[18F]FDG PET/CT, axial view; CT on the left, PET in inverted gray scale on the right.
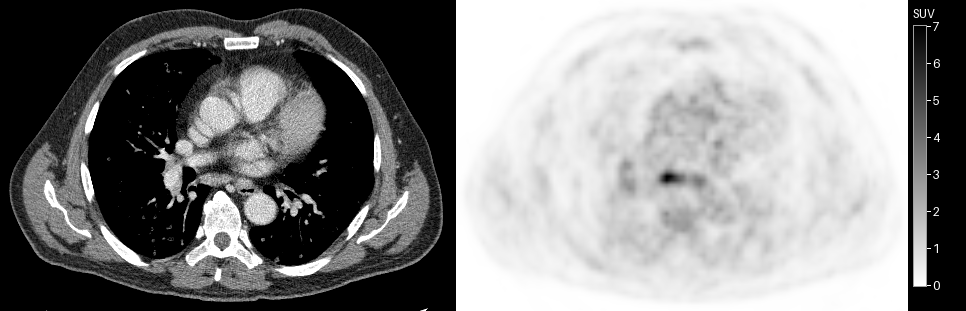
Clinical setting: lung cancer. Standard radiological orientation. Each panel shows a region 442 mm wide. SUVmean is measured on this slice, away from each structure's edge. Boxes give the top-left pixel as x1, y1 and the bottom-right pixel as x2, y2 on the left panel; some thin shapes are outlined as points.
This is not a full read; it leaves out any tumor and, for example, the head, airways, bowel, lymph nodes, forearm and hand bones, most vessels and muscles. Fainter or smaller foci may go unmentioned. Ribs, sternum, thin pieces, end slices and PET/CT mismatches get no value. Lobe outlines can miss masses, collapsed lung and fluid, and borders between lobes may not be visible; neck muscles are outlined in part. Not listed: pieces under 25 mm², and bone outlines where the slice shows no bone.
Thoracic level.
Left lower lobe: x1=251 y1=195 x2=358 y2=263. Right lower lobe, x1=91 y1=164 x2=210 y2=258, SUVmean about 0.9. Right middle lobe, x1=89 y1=59 x2=207 y2=172, SUVmean about 0.7. Left upper lobe x1=283 y1=51 x2=373 y2=203: SUVmean about 0.6. Right upper lobe: x1=144 y1=50 x2=217 y2=72. Myocardium x1=272 y1=87 x2=328 y2=152: SUVmean about 1.3. Left atrium, x1=231 y1=141 x2=265 y2=169, SUVmean about 1.5. Aorta x1=200 y1=96 x2=237 y2=131 and x1=244 y1=193 x2=276 y2=224: SUVmean about 1.9. The junction of the right ventricular outflow tract and the main pulmonary artery is at x1=235 y1=67 x2=291 y2=118, SUVmean about 1.4. Pulmonary artery: x1=184 y1=155 x2=210 y2=166. Left deep back muscles, x1=224 y1=259 x2=262 y2=283, SUVmean about 0.8. The right deep back muscles are at x1=174 y1=258 x2=214 y2=280, SUVmean about 0.8. Left scapula: outline 406,192 406,203 400,211 375,234 358,241 360,237 379,228 386,221 389,211. Right scapula at outline 47,181 51,184 55,198 65,210 69,221 76,228 86,230 89,236 72,228 63,212 48,201 44,192. Sternum at x1=224 y1=36 x2=258 y2=49. The vertebrae (parts of two levels) are at x1=186 y1=192 x2=255 y2=268 and x1=215 y1=269 x2=220 y2=280, SUVmean about 2.1. Right ribs: x1=115 y1=50 x2=145 y2=72 and x1=84 y1=102 x2=97 y2=132 and x1=81 y1=164 x2=93 y2=200 and outline 101,227 105,227 107,232 146,264 131,263 118,254 104,237 and x1=197 y1=229 x2=203 y2=239. The left ribs are at x1=331 y1=58 x2=365 y2=92 and x1=374 y1=136 x2=379 y2=171 and x1=348 y1=205 x2=367 y2=238 and x1=240 y1=230 x2=263 y2=264 and x1=274 y1=259 x2=327 y2=274.
A focus of increased uptake lies in the chest, near the midline, next to the right lower lobe, at x1=203 y1=170 x2=229 y2=185; peak over SUV 7, where the scale ends. Focal uptake in the chest, left of the midline, at x1=237 y1=177 x2=247 y2=185: peak SUV 3.8 in this picture.